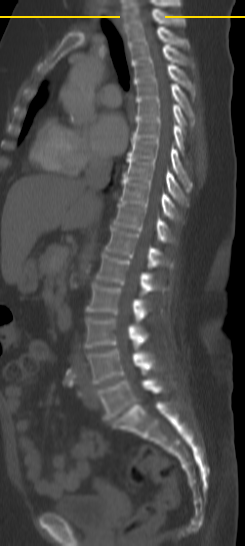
Sagittal CT along the spine; the yellow line, broken over the vertebra, marks the level of the next picture.
The line runs through the body of T1.
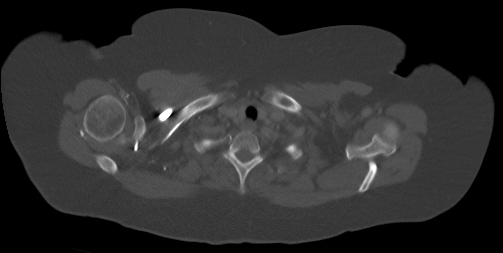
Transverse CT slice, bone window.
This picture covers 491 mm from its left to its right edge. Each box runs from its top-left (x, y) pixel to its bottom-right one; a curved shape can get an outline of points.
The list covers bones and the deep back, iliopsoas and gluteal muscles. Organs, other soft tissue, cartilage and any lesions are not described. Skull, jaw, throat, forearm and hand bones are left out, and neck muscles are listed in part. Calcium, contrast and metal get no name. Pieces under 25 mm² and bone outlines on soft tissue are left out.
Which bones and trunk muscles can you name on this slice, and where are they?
Structures:
- T1 vertebra: outline (241, 132) (256, 136) (259, 144) (256, 154) (262, 156) (262, 160) (245, 176) (243, 191) (234, 164) (221, 155) (228, 151) (235, 136)
- Left 1st rib: (285, 144) to (300, 159)
- Right 1st rib: (195, 139) to (216, 152)
- Left clavicle: (267, 91) to (301, 113)
- Right clavicle: outline (210, 94) (219, 94) (220, 99) (178, 125) (163, 142) (153, 148) (148, 147) (174, 126) (188, 104)
- Left humerus: (377, 122) to (399, 144)
- Right humerus: (81, 95) to (125, 142)
- Left scapula: outline (375, 134) (394, 143) (396, 148) (391, 154) (376, 158) (374, 179) (365, 190) (359, 191) (368, 166) (361, 159) (349, 158) (346, 149) (348, 145) (368, 143)
- Right scapula: (112, 119) to (146, 151) and (95, 155) to (116, 173)
- Left deep back muscles: (248, 167) to (273, 191)
- Right deep back muscles: (209, 164) to (236, 186)